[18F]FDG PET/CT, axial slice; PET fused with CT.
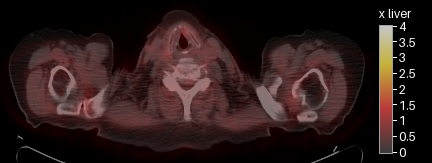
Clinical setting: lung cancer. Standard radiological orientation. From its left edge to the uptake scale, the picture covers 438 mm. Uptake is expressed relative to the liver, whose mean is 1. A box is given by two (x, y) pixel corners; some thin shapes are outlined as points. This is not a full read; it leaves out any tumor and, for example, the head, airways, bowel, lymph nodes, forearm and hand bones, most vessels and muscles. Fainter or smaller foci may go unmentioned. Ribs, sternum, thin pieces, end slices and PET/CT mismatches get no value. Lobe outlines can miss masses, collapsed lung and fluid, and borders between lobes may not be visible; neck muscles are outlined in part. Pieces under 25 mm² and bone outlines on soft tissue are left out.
The slice passes through the lower neck.
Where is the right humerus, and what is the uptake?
At (49, 65)-(75, 103); about 0.3 x liver.
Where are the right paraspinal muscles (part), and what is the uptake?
At (157, 92)-(180, 116); about 0.5 x liver.
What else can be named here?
Cervical vertebrae (parts of three levels): (180, 58)-(190, 61) and (164, 64)-(206, 78) and outline (166, 77) (172, 78) (184, 91) (202, 79) (210, 80) (204, 90) (199, 90) (191, 98) (188, 119) (184, 118) (184, 104) (180, 95) (163, 82); about 0.5 x liver
Left paraspinal muscles (part): (192, 95)-(211, 118); about 0.4 x liver
Left humerus: (293, 68)-(327, 109); about 0.2 x liver
Left scapula: (298, 108)-(316, 120) and (269, 78)-(280, 95)
Right clavicle: (83, 91)-(103, 116)
Left clavicle: (258, 87)-(283, 118); about 0.2 x liver
Right scapula: (58, 96)-(81, 114)